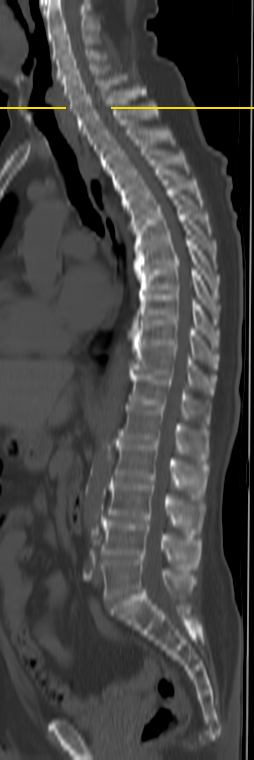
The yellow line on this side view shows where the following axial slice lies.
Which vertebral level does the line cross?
Level: C7.
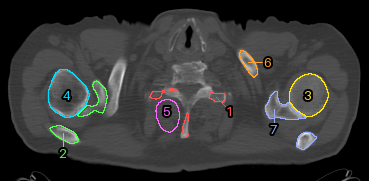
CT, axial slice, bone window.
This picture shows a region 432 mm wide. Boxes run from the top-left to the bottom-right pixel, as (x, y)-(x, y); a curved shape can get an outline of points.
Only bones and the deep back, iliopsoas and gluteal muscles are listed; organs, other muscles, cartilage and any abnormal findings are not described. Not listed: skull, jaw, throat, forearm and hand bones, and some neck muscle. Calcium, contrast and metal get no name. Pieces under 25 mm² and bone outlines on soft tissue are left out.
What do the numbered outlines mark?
1: T1 vertebra
2: right scapula
3: left humerus
4: right humerus
5: right deep back muscles (part)
6: left clavicle
7: left scapula
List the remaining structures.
C7 vertebra: outline (177, 68) (203, 70) (206, 82) (209, 79) (219, 82) (218, 86) (211, 87) (207, 97) (200, 97) (190, 106) (188, 112) (187, 107) (176, 97) (165, 93) (163, 85) (154, 83) (157, 79) (170, 77)
Right clavicle: (103, 59)-(124, 117)
Left deep back muscles (part): (194, 101)-(218, 133)